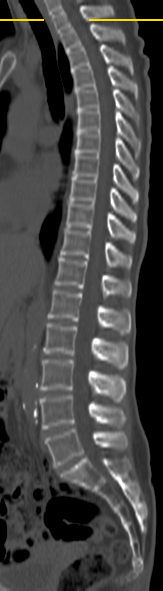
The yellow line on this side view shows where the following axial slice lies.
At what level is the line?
The line runs through the body of T1.
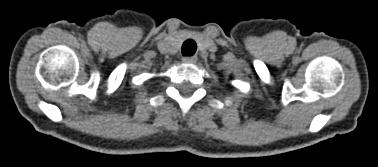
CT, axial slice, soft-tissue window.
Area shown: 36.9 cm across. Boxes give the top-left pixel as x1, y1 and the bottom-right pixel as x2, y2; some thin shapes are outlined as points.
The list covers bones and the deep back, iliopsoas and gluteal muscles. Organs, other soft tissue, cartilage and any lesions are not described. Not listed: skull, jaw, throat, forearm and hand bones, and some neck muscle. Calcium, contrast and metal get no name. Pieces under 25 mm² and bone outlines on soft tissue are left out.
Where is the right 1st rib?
At x1=132 y1=74 x2=151 y2=84.
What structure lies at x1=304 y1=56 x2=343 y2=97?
Left humerus.
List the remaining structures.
Left clavicle: x1=254 y1=59 x2=269 y2=83
Part of T2: x1=151 y1=96 x2=164 y2=104 and x1=211 y1=99 x2=222 y2=107
T1 vertebra: x1=171 y1=64 x2=202 y2=83 and outline 168,88 177,91 180,97 185,99 190,98 200,88 205,93 199,100 191,104 187,112 183,113 180,104 166,92
Left scapula: x1=282 y1=81 x2=319 y2=104 and x1=310 y1=115 x2=329 y2=131
Left 1st rib: x1=232 y1=81 x2=248 y2=90
Right deep back muscles: x1=155 y1=102 x2=179 y2=124
Right humerus: x1=35 y1=45 x2=78 y2=90
Right scapula: x1=62 y1=74 x2=98 y2=100 and x1=39 y1=101 x2=61 y2=121
Right clavicle: x1=106 y1=64 x2=125 y2=93
Left deep back muscles: x1=191 y1=105 x2=214 y2=129